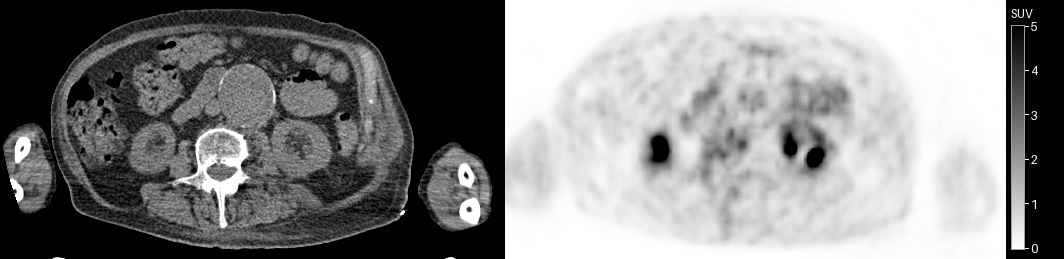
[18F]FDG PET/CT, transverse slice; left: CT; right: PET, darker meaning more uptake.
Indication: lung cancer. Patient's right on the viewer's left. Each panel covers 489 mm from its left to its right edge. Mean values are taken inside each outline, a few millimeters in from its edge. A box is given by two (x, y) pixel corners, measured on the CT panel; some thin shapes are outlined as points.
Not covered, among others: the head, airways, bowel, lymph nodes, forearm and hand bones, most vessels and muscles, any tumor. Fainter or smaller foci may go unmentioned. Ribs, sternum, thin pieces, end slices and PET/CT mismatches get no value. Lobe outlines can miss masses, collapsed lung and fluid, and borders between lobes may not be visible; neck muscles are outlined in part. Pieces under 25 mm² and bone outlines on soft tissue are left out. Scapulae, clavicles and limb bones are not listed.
The slice passes through the abdomen.
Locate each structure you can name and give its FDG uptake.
Structures:
Left kidney: (272, 119)-(331, 175); mean SUV 4.4
Right kidney: (129, 123)-(174, 172); mean SUV 4.0
Aorta: (223, 64)-(274, 123); mean SUV 1.2
IVC: (204, 99)-(220, 115)
Left paraspinal muscles: (229, 186)-(291, 231); mean SUV 0.8
Right paraspinal muscles: (151, 189)-(217, 229); mean SUV 0.8
Left psoas muscle: (260, 143)-(276, 174); mean SUV 0.8
Right psoas muscle: (169, 141)-(190, 175); mean SUV 0.7
Vertebra: outline (214, 129) (231, 130) (242, 135) (248, 153) (240, 161) (239, 168) (216, 162) (205, 167) (205, 172) (218, 183) (238, 170) (247, 176) (233, 192) (229, 188) (223, 193) (225, 226) (220, 225) (220, 207) (213, 186) (204, 189) (187, 182) (172, 185) (175, 179) (187, 178) (197, 172) (195, 144) (203, 133); mean SUV 2.3
On PET there is increased uptake at (279, 131)-(291, 156) and (301, 145)-(319, 167), in or next to the left kidney (highest among them: peak above the display maximum of SUV 5). On PET there is increased uptake at (146, 135)-(164, 162), in or next to the right kidney (peak above the display maximum of SUV 5).